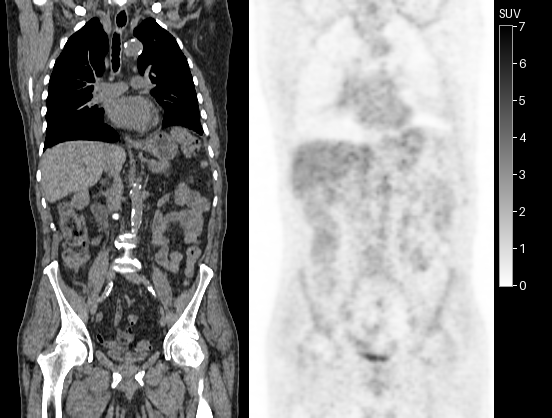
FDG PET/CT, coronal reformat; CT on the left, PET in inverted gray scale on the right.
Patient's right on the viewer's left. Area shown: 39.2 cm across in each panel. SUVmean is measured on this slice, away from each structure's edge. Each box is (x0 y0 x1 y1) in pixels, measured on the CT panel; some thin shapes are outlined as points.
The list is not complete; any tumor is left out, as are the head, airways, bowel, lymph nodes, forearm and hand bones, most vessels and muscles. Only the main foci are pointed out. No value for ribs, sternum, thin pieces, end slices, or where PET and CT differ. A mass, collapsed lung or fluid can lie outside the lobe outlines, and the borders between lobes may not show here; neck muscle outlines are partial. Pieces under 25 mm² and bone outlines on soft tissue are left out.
The plane lies in the middle of the trunk.
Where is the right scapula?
At (29 79 31 96).
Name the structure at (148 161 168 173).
Pancreas, SUVmean about 2.0.
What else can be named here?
Left iliopsoas: (153 270 199 325) and (186 373 199 393); SUVmean about 0.9
Left iliac artery: (141 274 152 291) and (159 307 164 316)
Right lower lobe: (43 111 116 149); SUVmean about 0.4
Inferior vena cava: (104 157 121 211) and (104 144 113 155); SUVmean about 2.4
Stomach: (141 131 177 160); SUVmean about 2.0
Right iliac vein: (90 302 96 314) and (107 270 114 280)
Left atrium: (108 96 151 128); SUVmean about 1.9
Left pubic bone: (134 369 143 385)
Right upper lobe: (46 19 108 108); SUVmean about 0.4
Right ribs: (75 22 84 31) and (60 37 66 48) and (49 60 53 68) and (43 77 48 83) and (42 92 47 98) and (42 107 45 115) and (43 122 45 130) and (39 142 42 155) and (37 171 39 181) and (42 199 44 207) and (50 223 54 230)
Left gluteus minimus: (198 296 213 344); SUVmean about 0.7
Right iliac artery: (98 281 112 303)
Right femur: (37 337 86 417); SUVmean about 0.9
Left clavicle: (152 4 160 12)
Left femur: (171 337 202 368) and (196 379 211 417); SUVmean about 0.9
Urinary bladder: (108 345 146 361); peak SUV 5.0 in this picture
Left ilium and acetabulum: outline 200,264 210,268 212,276 202,292 202,297 195,313 193,325 197,336 193,340 183,338 177,342 173,348 169,349 169,359 166,359 163,353 163,341 170,328 179,320 198,290; SUVmean about 1.5
Pulmonary artery: (95 82 126 98) and (129 77 143 87); SUVmean about 2.0
Left ribs: (156 21 166 29) and (176 39 181 48) and (188 60 191 68) and (193 77 197 85) and (197 94 201 102) and (200 111 206 119) and (203 124 207 134) and (208 146 212 156) and (214 171 216 179) and (213 197 216 205)
Right kidney: (71 189 89 209); SUVmean about 2.1
Right iliopsoas: outline 100,251 105,251 106,253 106,273 103,277 100,291 94,303 89,307 85,320 80,320 60,290 59,277 61,277 66,287 79,296 84,296 90,266; SUVmean about 0.8
Left upper lobe: (135 19 202 132); SUVmean about 0.4
Right gluteus minimus: (43 291 61 346); SUVmean about 0.8
Left iliac vein: (123 272 140 282) and (159 317 165 327); SUVmean about 1.4
Right humerus: (34 0 45 5)
Vertebrae (parts of four levels): (117 0 124 1) and (118 2 124 3) and (119 259 131 261) and (115 268 130 271)
Right ilium and acetabulum: outline 53,261 56,261 56,282 59,290 77,315 77,318 82,322 88,334 89,342 91,343 91,361 88,361 89,354 87,353 86,355 86,352 75,342 59,342 57,340 57,334 62,327 60,306 48,276 43,273 43,268; SUVmean about 1.4
Right clavicle: (75 6 84 16)
Right pubic bone: (111 371 121 387)
Left gluteus medius: (208 281 227 336); SUVmean about 0.9
Liver: (40 141 125 201); SUVmean about 2.4
Right gluteus medius: (23 277 49 350); SUVmean about 1.0
Right adrenal gland: (102 180 105 183)
Aorta: (130 182 141 233) and (125 41 141 55); SUVmean about 1.9
Right middle lobe: (45 99 101 132); SUVmean about 0.5
Increased uptake in or close to the urinary bladder lies at (117 354 127 359) and (129 358 135 359); highest among them: peak SUV 5.0 in this picture.